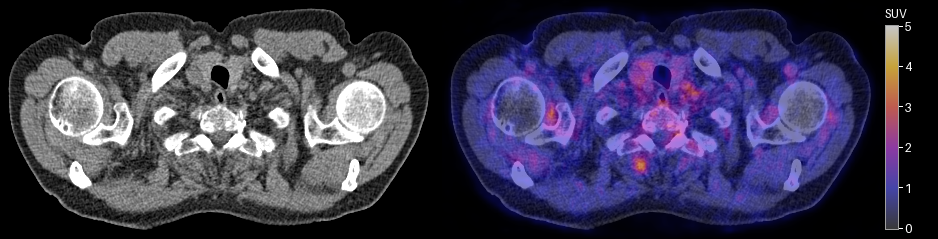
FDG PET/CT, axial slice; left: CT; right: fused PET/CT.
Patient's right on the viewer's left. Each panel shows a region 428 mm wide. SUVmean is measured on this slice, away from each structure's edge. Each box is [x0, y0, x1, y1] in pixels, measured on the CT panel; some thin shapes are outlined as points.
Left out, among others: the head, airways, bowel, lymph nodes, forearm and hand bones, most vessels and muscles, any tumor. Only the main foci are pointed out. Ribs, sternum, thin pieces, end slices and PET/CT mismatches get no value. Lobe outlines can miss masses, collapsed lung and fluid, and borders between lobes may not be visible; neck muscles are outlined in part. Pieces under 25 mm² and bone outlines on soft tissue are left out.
Lower neck and top of the chest.
[{"structure": "left thyroid lobe", "location": "[225, 56, 242, 91]", "uptake": "SUVmean 1.6"}, {"structure": "right thyroid lobe", "location": "[198, 52, 221, 81]", "uptake": "SUVmean 1.8"}, {"structure": "left deep back muscles", "location": "[226, 154, 258, 185]", "uptake": "SUVmean 1.0"}, {"structure": "right deep back muscles", "location": "[177, 154, 212, 184]", "uptake": "SUVmean 1.7"}, {"structure": "left clavicle", "location": "[252, 48, 278, 78]", "uptake": "SUVmean 0.7"}, {"structure": "right clavicle", "location": "[151, 53, 184, 94]", "uptake": "SUVmean 0.8"}, {"structure": "left humerus", "location": "[335, 80, 385, 136]", "uptake": "SUVmean 0.5"}, {"structure": "right humerus", "location": "[48, 76, 103, 137]", "uptake": "SUVmean 0.6"}, {"structure": "left scapula", "location": "[304, 107, 363, 145] and [342, 159, 359, 190]", "uptake": "SUVmean 0.8"}, {"structure": "right scapula", "location": "[80, 104, 132, 145] and [67, 162, 89, 187]", "uptake": "SUVmean 1.1"}, {"structure": "vertebrae (parts of two levels)", "location": "[200, 106, 241, 131] and [225, 134, 261, 156] and [176, 135, 210, 154] and [202, 145, 210, 151]", "uptake": "SUVmean 1.7"}, {"structure": "right ribs", "location": "[154, 108, 175, 124] and [165, 134, 185, 148]"}, {"structure": "left ribs", "location": "[267, 109, 287, 127] and [250, 132, 273, 150]"}]